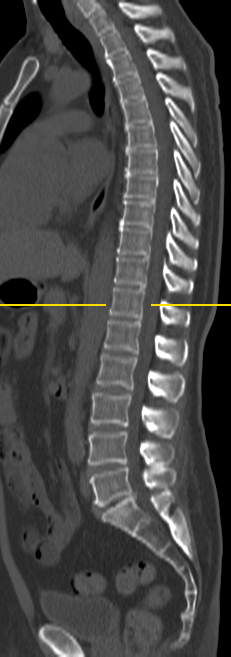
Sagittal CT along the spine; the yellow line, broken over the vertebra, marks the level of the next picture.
The line runs through the body of T12.
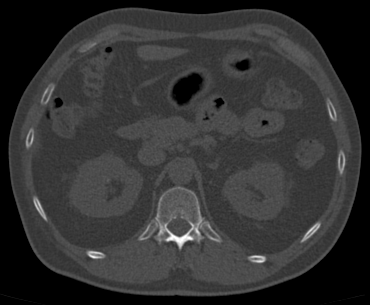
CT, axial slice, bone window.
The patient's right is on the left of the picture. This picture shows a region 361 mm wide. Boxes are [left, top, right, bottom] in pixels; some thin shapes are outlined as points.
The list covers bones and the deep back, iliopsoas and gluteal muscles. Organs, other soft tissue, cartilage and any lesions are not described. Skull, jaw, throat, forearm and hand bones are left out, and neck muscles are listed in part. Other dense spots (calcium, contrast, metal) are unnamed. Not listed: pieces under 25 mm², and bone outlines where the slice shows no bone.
T12 vertebra: [154, 186, 203, 250]. The left 8th rib is at [327, 98, 335, 120]. Left 9th rib at [338, 149, 344, 173]. The left 10th rib is at [302, 221, 320, 240]. The left 11th rib is at [248, 255, 266, 262]. Left 12th rib at [202, 222, 221, 242]. Right 8th rib at [41, 83, 53, 103]. Right 9th rib at [27, 127, 33, 146]. The right 10th rib is at [33, 195, 46, 219]. Right 11th rib: [85, 251, 104, 257]. Right 12th rib: [138, 221, 156, 240]. The left deep back muscles are at [185, 243, 255, 280]. Right deep back muscles at [97, 243, 175, 277].